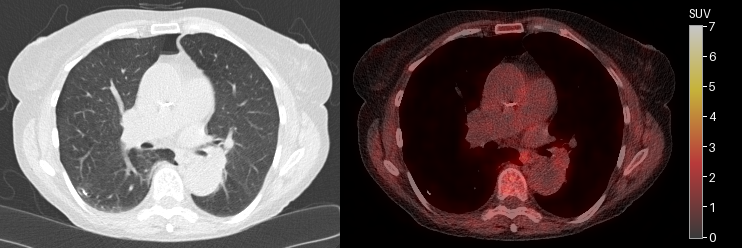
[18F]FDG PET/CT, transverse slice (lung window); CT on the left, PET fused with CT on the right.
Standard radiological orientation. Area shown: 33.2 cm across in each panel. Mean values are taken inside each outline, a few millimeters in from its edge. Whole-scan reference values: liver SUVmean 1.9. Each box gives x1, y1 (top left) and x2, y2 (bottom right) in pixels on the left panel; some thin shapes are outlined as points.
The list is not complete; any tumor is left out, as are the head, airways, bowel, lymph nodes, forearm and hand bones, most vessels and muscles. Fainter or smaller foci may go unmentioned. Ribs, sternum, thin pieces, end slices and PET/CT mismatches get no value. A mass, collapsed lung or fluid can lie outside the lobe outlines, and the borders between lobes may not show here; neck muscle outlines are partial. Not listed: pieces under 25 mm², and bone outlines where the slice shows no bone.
Thoracic level.
On this slice:
Lower lobe of the left lung: x1=192 y1=175 x2=254 y2=217; mean SUV 0.4, well below the liver
Lower lobe of the right lung: x1=75 y1=148 x2=157 y2=212; mean SUV 0.4, well below the liver
Upper lobe of the left lung: x1=180 y1=33 x2=279 y2=197; mean SUV 0.3, well below the liver
Upper lobe of the right lung: x1=55 y1=35 x2=177 y2=187; mean SUV 0.3, well below the liver
Aorta: x1=143 y1=64 x2=180 y2=101 and x1=186 y1=162 x2=219 y2=195; mean SUV 1.2, below the liver
Pulmonary artery: x1=127 y1=76 x2=211 y2=141; mean SUV 1.2, below the liver
Left paraspinal muscles: x1=174 y1=218 x2=203 y2=231
Right paraspinal muscles: x1=132 y1=216 x2=163 y2=231; mean SUV 1.2
Left scapula: x1=280 y1=149 x2=303 y2=174
Right scapula: x1=40 y1=160 x2=53 y2=175
Sternum: x1=150 y1=23 x2=179 y2=33
Vertebrae (parts of two levels): x1=154 y1=168 x2=182 y2=200 and x1=138 y1=205 x2=196 y2=221 and x1=166 y1=224 x2=171 y2=231; mean SUV 2.2
Right ribs: x1=100 y1=36 x2=109 y2=41 and x1=64 y1=58 x2=80 y2=70 and x1=50 y1=91 x2=59 y2=106 and x1=52 y1=130 x2=57 y2=147 and x1=64 y1=173 x2=86 y2=211
Left ribs: x1=217 y1=30 x2=245 y2=49 and x1=264 y1=68 x2=277 y2=86 and x1=280 y1=107 x2=285 y2=123 and x1=272 y1=147 x2=280 y2=169 and x1=226 y1=196 x2=259 y2=223